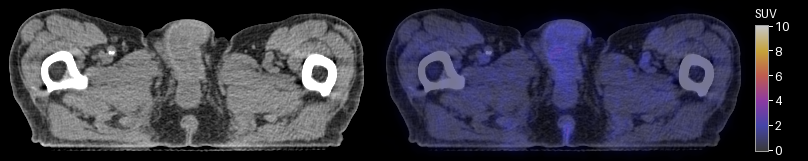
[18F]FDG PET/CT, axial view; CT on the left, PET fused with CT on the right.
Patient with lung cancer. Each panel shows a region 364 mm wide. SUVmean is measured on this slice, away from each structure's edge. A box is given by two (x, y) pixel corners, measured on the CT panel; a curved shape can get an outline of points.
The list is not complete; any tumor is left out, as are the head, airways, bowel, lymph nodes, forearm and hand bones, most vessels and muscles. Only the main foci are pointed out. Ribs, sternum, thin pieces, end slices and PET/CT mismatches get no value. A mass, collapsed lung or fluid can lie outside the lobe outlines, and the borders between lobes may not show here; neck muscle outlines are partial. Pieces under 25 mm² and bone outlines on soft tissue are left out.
Upper thighs.
Left gluteus maximus, (270, 105)-(329, 140), SUVmean 0.8. The right gluteus maximus is at (45, 104)-(105, 138), SUVmean 0.8. Left femur (302, 54)-(336, 95): SUVmean 0.7. Right femur, (41, 51)-(87, 91), SUVmean 0.7.